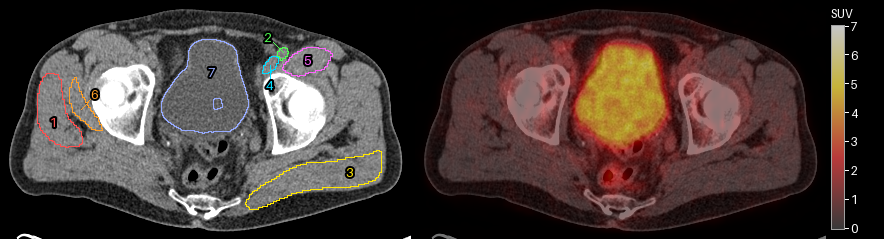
[18F]FDG PET/CT, transverse slice; CT on the left, PET fused with CT on the right.
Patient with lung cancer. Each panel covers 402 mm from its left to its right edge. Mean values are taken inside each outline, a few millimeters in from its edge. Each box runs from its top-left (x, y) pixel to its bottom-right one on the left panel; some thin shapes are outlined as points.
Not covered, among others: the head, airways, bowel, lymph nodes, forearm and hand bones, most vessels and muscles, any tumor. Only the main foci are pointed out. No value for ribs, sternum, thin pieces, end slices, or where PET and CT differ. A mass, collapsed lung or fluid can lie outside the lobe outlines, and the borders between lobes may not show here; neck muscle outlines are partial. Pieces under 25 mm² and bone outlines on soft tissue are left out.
Pelvis.
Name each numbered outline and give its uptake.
1: right gluteus medius, SUVmean 0.6
2: left external iliac or femoral artery
3: left gluteus maximus, SUVmean 0.5
4: left external iliac or femoral vein
5: left iliopsoas, SUVmean 0.6
6: right gluteus minimus, SUVmean 0.6
7: urinary bladder, peak SUV 5.4 in this picture
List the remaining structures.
Right external iliac or femoral artery: (139, 41) to (150, 50)
Right external iliac or femoral vein: (148, 50) to (158, 66)
Right gluteus maximus: (29, 133) to (168, 204); SUVmean 0.5
Left gluteus medius: (329, 90) to (378, 156); SUVmean 0.6
Left gluteus minimus: outline (345, 81) (352, 81) (355, 88) (350, 115) (327, 143) (317, 144) (320, 134) (336, 115); SUVmean 0.6
Right iliopsoas: (88, 33) to (142, 63); SUVmean 0.7
Left ilium and acetabulum: (263, 73) to (324, 153); SUVmean 1.1
Right ilium and acetabulum: (92, 64) to (155, 144); SUVmean 0.9
Sacrum: (169, 190) to (239, 218); SUVmean 0.7
Left femur: (287, 84) to (326, 124); SUVmean 0.6
Right femur: (100, 82) to (123, 107)